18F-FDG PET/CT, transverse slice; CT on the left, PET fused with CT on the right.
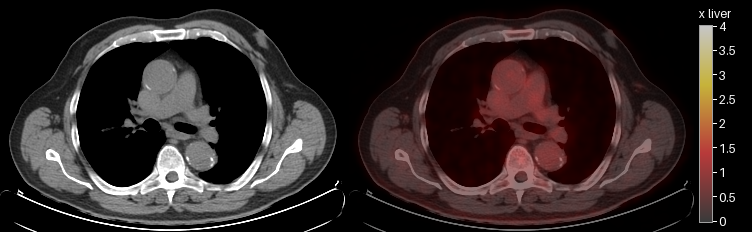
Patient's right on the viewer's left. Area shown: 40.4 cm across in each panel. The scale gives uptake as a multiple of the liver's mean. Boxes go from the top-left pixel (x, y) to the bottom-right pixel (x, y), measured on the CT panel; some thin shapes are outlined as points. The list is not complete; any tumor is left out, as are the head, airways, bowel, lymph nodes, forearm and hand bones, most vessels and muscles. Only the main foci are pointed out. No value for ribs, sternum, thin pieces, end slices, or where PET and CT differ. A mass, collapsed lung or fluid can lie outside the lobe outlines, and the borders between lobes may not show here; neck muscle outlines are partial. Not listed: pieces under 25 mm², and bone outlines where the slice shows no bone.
Chest.
[{"structure": "left lower lobe", "location": "(199, 144) to (256, 183)", "uptake": "mean uptake 0.3 times the liver's"}, {"structure": "right lower lobe", "location": "(101, 132) to (164, 186)", "uptake": "mean uptake 0.3 times the liver's"}, {"structure": "left upper lobe", "location": "(171, 38) to (265, 149)", "uptake": "mean uptake 0.2 times the liver's"}, {"structure": "right upper lobe", "location": "(76, 42) to (168, 175)", "uptake": "mean uptake 0.2 times the liver's"}, {"structure": "aorta", "location": "(143, 60) to (175, 92) and (185, 141) to (214, 170)", "uptake": "mean uptake 0.7 times the liver's"}, {"structure": "pulmonary artery", "location": "outline (186, 73) (193, 78) (193, 105) (202, 115) (205, 125) (212, 129) (214, 133) (211, 137) (206, 137) (202, 127) (182, 111) (163, 117) (148, 115)", "uptake": "mean uptake 0.8 times the liver's"}, {"structure": "left deep back muscles", "location": "(175, 189) to (206, 204)", "uptake": "mean uptake 0.3 times the liver's"}, {"structure": "right deep back muscles", "location": "(137, 190) to (165, 206)", "uptake": "mean uptake 0.3 times the liver's"}, {"structure": "left scapula", "location": "outline (298, 139) (301, 141) (301, 148) (298, 151) (286, 154) (274, 174) (251, 186) (256, 180) (264, 179) (270, 175) (275, 170) (286, 149)"}, {"structure": "right scapula", "location": "outline (50, 149) (58, 154) (61, 164) (68, 175) (88, 183) (91, 188) (68, 177) (57, 161) (48, 159) (46, 157) (46, 152)"}, {"structure": "sternum", "location": "(152, 29) to (185, 40)"}, {"structure": "vertebrae (parts of two levels)", "location": "outline (165, 147) (173, 147) (180, 154) (184, 165) (183, 175) (200, 184) (202, 191) (180, 186) (157, 187) (141, 193) (142, 188) (159, 176) (157, 161) and (167, 189) to (173, 200)", "uptake": "mean uptake 0.8 times the liver's"}, {"structure": "right ribs", "location": "(97, 52) to (103, 58) and (70, 93) to (78, 113) and (72, 128) to (79, 150) and outline (155, 169) (156, 176) (134, 194) (106, 192) (92, 179) (97, 176) (113, 187) (126, 188) (142, 182)"}, {"structure": "left ribs", "location": "(224, 39) to (238, 48) and (261, 78) to (271, 104) and (263, 126) to (270, 145) and outline (255, 161) (259, 161) (256, 170) (242, 186) (237, 189) (225, 190) (238, 180) and (213, 187) to (219, 190)"}]